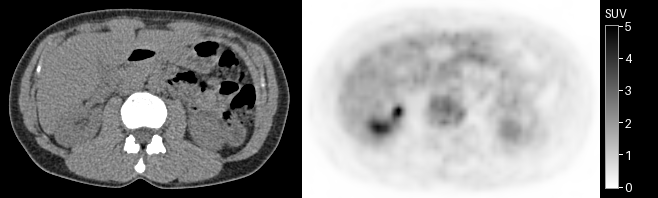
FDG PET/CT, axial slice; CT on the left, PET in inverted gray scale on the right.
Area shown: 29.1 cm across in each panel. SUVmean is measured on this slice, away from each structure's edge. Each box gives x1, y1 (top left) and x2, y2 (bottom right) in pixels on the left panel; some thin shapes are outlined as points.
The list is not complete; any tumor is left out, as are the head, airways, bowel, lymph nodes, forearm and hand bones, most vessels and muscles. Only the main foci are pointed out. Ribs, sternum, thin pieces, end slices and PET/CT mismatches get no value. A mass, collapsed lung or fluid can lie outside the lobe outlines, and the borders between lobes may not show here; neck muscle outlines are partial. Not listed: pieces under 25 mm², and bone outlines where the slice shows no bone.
The slice passes through the abdomen.
Outlined structures:
Gallbladder: x1=99 y1=65 x2=109 y2=75
Left kidney: x1=190 y1=116 x2=222 y2=149; mean SUV 1.8
Right kidney: x1=56 y1=103 x2=99 y2=144; mean SUV 2.7
Liver: outline 122,25 129,26 136,34 142,30 184,31 201,39 172,49 134,49 118,64 109,67 100,64 98,69 102,76 92,95 71,104 62,114 55,132 45,132 39,121 37,90 46,59 70,37 109,33; mean SUV 1.5
Pancreas: x1=123 y1=63 x2=150 y2=76; mean SUV 1.8
Stomach with its contents: x1=154 y1=39 x2=219 y2=69; mean SUV 1.3
Aorta: x1=148 y1=76 x2=166 y2=90; mean SUV 1.3
IVC: x1=119 y1=79 x2=141 y2=93; mean SUV 1.4
Left paraspinal muscles: x1=148 y1=146 x2=216 y2=181; mean SUV 0.5
Right paraspinal muscles: x1=70 y1=146 x2=135 y2=179; mean SUV 0.5
Left psoas muscle: x1=167 y1=100 x2=184 y2=136; mean SUV 0.5
Right psoas muscle: x1=102 y1=100 x2=119 y2=138; mean SUV 0.6
Vertebrae (parts of two levels): x1=121 y1=93 x2=167 y2=127 and x1=152 y1=135 x2=165 y2=152 and x1=123 y1=136 x2=133 y2=150 and x1=128 y1=142 x2=137 y2=152 and x1=148 y1=142 x2=157 y2=152 and x1=135 y1=161 x2=143 y2=172; mean SUV 2.3
Increased uptake in or close to the right kidney lies at x1=71 y1=124 x2=82 y2=131 and x1=92 y1=108 x2=98 y2=115; brightest of these: peak above the display maximum of SUV 5.